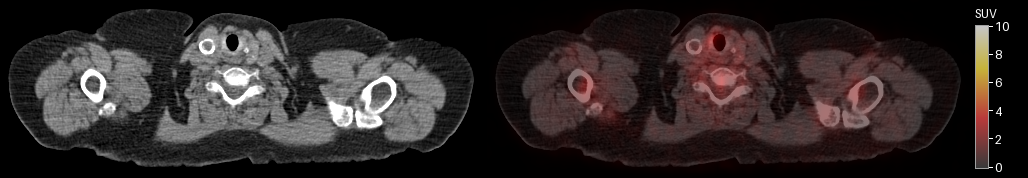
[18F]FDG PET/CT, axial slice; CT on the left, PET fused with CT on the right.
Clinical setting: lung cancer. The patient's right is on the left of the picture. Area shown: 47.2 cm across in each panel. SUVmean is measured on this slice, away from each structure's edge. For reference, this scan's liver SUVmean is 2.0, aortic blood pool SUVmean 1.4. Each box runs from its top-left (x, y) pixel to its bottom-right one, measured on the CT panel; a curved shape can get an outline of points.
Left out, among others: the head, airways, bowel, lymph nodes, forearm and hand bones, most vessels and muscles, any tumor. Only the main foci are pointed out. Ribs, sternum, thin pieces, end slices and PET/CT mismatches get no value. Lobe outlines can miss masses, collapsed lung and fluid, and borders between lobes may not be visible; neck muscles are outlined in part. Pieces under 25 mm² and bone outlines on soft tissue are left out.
The slice passes through the lower neck.
Left thyroid lobe: (251, 39) to (257, 49). Left deep back muscles (part) (240, 105) to (263, 126): SUVmean about 0.7. The right deep back muscles (part) are at (200, 102) to (225, 124), SUVmean about 0.8. The left clavicle is at (329, 102) to (353, 125), SUVmean about 1.2. Left humerus (361, 75) to (396, 116): SUVmean about 1.0. Right humerus (80, 68) to (105, 101): SUVmean about 1.3. Left scapula at (354, 105) to (380, 127). Right scapula at (105, 105) to (111, 109). Cervical vertebrae (parts of two levels) at (215, 68) to (257, 84) and outline (207, 82) (217, 83) (225, 95) (234, 100) (239, 99) (255, 85) (260, 85) (263, 90) (241, 99) (236, 104) (231, 104) (224, 99) (220, 90) (207, 90).